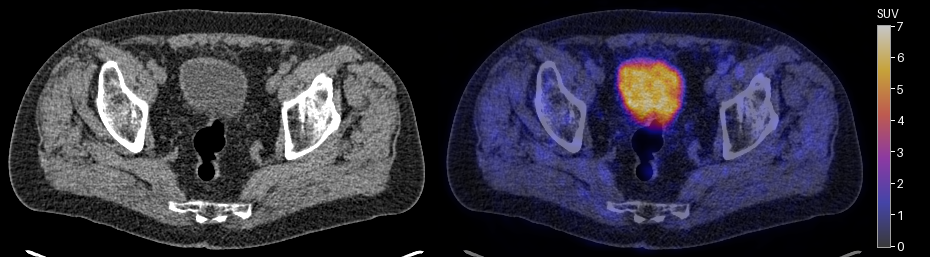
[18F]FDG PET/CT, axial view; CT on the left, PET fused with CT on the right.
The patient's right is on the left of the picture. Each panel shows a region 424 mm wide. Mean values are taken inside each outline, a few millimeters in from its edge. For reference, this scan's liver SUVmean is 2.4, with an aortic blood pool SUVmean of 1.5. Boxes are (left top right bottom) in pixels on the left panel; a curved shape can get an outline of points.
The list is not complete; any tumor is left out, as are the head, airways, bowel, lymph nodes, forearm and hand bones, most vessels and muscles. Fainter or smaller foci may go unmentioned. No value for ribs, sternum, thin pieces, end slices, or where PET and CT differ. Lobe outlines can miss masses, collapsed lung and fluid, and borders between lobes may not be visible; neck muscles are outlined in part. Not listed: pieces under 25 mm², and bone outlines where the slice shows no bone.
Pelvic level.
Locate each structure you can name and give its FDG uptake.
| Structure | Location | Uptake |
|---|---|---|
| bladder | (180 59 246 117) | SUV up to 6.7 here |
| left external iliac artery | (278 61 291 74) | - |
| right external iliac artery | (147 59 156 69) | - |
| left external iliac vein | (266 73 280 92) | - |
| right external iliac vein | (153 67 166 83) | - |
| left gluteus maximus | (255 161 386 222) | mean SUV 0.7 |
| right gluteus maximus | (43 149 169 220) | mean SUV 0.7 |
| left gluteus medius | (321 84 394 162) | mean SUV 0.9 |
| right gluteus medius | (40 76 88 155) and (109 158 120 165) | mean SUV 0.9 |
| left gluteus minimus | outline 349,76 356,78 362,86 359,114 333,149 315,154 343,117 | mean SUV 0.7 |
| right gluteus minimus | (70 66 109 138) | mean SUV 0.8 |
| left iliopsoas muscle | (280 50 348 97) | mean SUV 0.9 |
| right iliopsoas muscle | (98 46 152 98) | mean SUV 0.8 |
| left iliac bone and acetabulum | (281 73 339 158) | mean SUV 0.6 |
| right iliac bone | (96 61 148 152) | mean SUV 0.8 |
| sacrum | (169 201 249 222) | mean SUV 0.4 |